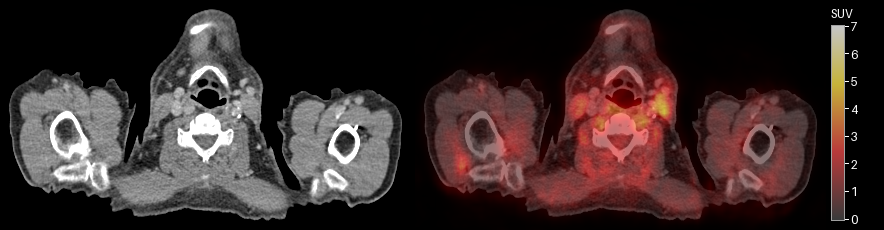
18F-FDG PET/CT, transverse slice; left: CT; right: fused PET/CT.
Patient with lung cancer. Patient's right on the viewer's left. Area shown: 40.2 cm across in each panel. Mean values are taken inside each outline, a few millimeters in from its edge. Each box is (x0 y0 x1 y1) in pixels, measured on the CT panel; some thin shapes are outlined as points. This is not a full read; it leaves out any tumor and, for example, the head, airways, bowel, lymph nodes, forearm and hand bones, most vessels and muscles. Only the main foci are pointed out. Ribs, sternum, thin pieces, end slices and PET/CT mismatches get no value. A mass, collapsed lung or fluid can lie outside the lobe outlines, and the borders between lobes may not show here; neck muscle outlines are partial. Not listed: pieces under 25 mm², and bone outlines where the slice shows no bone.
The slice passes through the middle of the neck.
[{"structure": "left clavicle", "location": "(312 180 318 192)"}, {"structure": "right clavicle", "location": "(89 164 108 186)", "uptake": "mean SUV 0.9"}, {"structure": "left humerus", "location": "(328 124 359 164)", "uptake": "mean SUV 0.5"}, {"structure": "right humerus", "location": "(50 111 89 161)", "uptake": "mean SUV 0.5"}, {"structure": "left scapula", "location": "(324 170 346 189)"}, {"structure": "right scapula", "location": "(55 158 90 180)", "uptake": "mean SUV 0.8"}, {"structure": "cervical vertebrae (parts of two levels)", "location": "(195 113 214 126) and outline 192,121 195,128 209,130 217,121 219,131 227,132 231,128 233,137 228,144 218,144 213,154 203,161 193,146 178,143 178,128 190,132"}]
Increased uptake in the middle of the neck, left of the midline, next to the spine covers (178 87 255 132) (SUV up to 4.9 here). Focal uptake in the right arm or shoulder, at (43 158 50 171): SUV up to 3.2 here. Focal uptake in the middle of the neck, right of the midline, in front of the spine, at (159 97 171 115): SUV up to 3.1 here. A focus of increased uptake lies in the middle of the neck, left of the midline, next to the spine, at (238 128 243 141); SUV up to 3.1 here. A focus of increased uptake lies in the middle of the neck, right of the midline, beside the spine, at (165 132 171 143); SUV up to 3.0 here.